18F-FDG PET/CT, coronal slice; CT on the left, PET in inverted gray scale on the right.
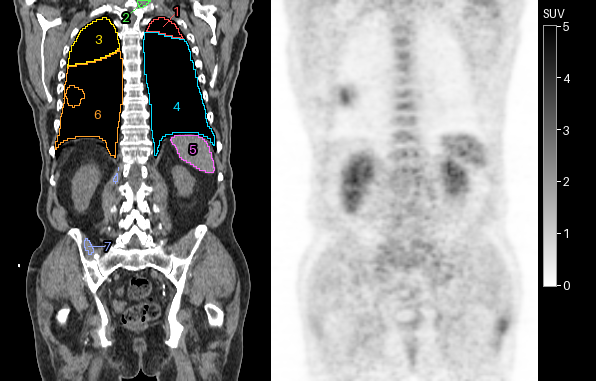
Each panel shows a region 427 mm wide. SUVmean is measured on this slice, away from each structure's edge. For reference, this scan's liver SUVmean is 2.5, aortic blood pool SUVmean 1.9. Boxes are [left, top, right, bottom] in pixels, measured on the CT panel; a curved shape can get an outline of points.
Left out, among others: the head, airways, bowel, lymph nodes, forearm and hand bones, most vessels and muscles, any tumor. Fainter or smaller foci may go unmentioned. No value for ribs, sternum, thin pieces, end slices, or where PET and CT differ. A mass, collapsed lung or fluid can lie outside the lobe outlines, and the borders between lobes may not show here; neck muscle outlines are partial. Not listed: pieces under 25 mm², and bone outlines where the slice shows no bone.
The plane lies in the back part of the trunk.
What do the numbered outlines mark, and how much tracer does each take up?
1: upper lobe of the left lung, mean SUV 0.5, well below the liver
2: left paraspinal muscles
3: upper lobe of the right lung, mean SUV 0.4, well below the liver
4: lower lobe of the left lung, mean SUV 0.4, well below the liver
5: spleen, mean SUV 1.9, below the liver
6: lower lobe of the right lung, mean SUV 0.4, well below the liver
7: right psoas and iliacus
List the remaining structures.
Left kidney: [171, 165, 193, 194]; mean SUV 3.0, above the liver
Right kidney: [71, 165, 99, 211]; mean SUV 3.0, above the liver
Right paraspinal muscles: [107, 0, 125, 7]
Left gluteus maximus: [198, 343, 218, 376] and [228, 304, 235, 314]; mean SUV 0.7
Right gluteus maximus: [59, 347, 86, 380] and [41, 302, 51, 318] and [44, 323, 52, 339]; mean SUV 0.7
Left gluteus medius: [193, 233, 233, 301]; mean SUV 1.0
Right gluteus medius: [41, 235, 81, 301]; mean SUV 1.0
Left iliacus muscle: [175, 240, 190, 252]; mean SUV 0.9
Left iliac bone and ischium: outline 198,225 205,225 206,230 193,251 185,270 178,297 178,307 175,313 176,322 182,327 176,340 176,346 170,346 165,342 169,339 171,331 168,313 173,298 177,294 177,287 167,276 171,271 173,257 182,259 189,254 196,241 194,231; mean SUV 1.4
Right iliac bone: outline 69,229 78,229 82,240 82,249 90,261 96,253 94,260 103,281 96,287 94,292 92,292 88,284 87,274 85,273 76,240 69,234; mean SUV 1.2
Right pelvic bone: outline 96,298 99,300 107,319 103,327 103,335 110,344 106,344 105,346 102,346 98,335 98,330 102,327 102,317
Sacrum: [96, 246, 172, 277]; mean SUV 1.8
Left femur: [205, 304, 222, 326]; mean SUV 0.6
Right femur: [57, 308, 68, 322]
Left scapula: [193, 0, 215, 44] and [210, 64, 217, 85]; mean SUV 1.2
Right scapula: outline 37,13 40,13 48,21 60,19 60,23 56,23 46,30 42,43 43,82 50,94 50,100 48,100 42,82 41,41 43,32 38,22 and [26, 0, 34, 5]; mean SUV 1.0
Vertebrae (parts of 17 levels): [125, 0, 136, 7] and [107, 4, 126, 16] and [133, 4, 152, 16] and [120, 17, 140, 35] and [121, 36, 140, 48] and [123, 49, 139, 63] and [123, 62, 140, 74] and [123, 75, 142, 87] and [124, 88, 146, 98] and [123, 99, 148, 113] and [121, 114, 148, 127] and [120, 130, 150, 144] and [121, 146, 148, 162] and [123, 165, 128, 175] and [142, 167, 146, 175] and [118, 182, 151, 211] and [143, 201, 148, 211] and [119, 203, 125, 213] and [110, 205, 115, 211] and [153, 205, 158, 211] and [124, 208, 143, 228] and [118, 220, 122, 226] and [146, 220, 150, 230] and [159, 223, 161, 228] and [121, 225, 146, 243] and [115, 236, 122, 247] and [147, 236, 154, 245]; mean SUV 1.7
Right ribs: [91, 6, 106, 16] and [115, 21, 120, 27] and [71, 28, 77, 37] and [118, 32, 120, 37] and [63, 45, 68, 55] and [60, 60, 64, 67] and [59, 71, 64, 80] and [57, 84, 62, 93] and [57, 99, 61, 110] and [55, 120, 58, 130] and [49, 146, 54, 157] and [50, 175, 54, 185]
Left ribs: [141, 19, 148, 23] and [177, 21, 185, 27] and [140, 32, 142, 37] and [187, 34, 193, 42] and [191, 47, 197, 55] and [194, 60, 201, 68] and [198, 75, 204, 83] and [203, 90, 207, 100] and [207, 113, 211, 123] and [216, 141, 221, 151] and [218, 173, 221, 179]